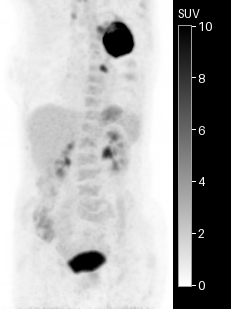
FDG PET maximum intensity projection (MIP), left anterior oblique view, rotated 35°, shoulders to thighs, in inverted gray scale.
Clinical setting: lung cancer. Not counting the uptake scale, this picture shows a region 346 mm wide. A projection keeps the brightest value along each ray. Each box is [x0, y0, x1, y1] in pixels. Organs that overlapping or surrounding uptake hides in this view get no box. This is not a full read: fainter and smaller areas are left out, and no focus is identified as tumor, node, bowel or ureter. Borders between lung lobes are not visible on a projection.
Liver [25, 104, 96, 177]: projected value about SUV 2.1. The spleen is at [107, 107, 142, 144], projected value about SUV 2.1. Left kidney [94, 122, 134, 179]: peak SUV 8.5 in this picture. Right kidney, [45, 132, 79, 189], peak SUV 7.2 in this picture. The urinary bladder is at [59, 245, 108, 275], peak above SUV 10, the top of the scale.
An area of increased uptake lies in the chest, left of the midline, covering [95, 14, 136, 62]; peak above SUV 10, the top of the scale. There is a focus of increased uptake in the chest, left of the midline (peak SUV 7.9 in this picture), at [98, 62, 109, 74]. A focus of increased uptake lies over the right thyroid lobe, at [70, 12, 77, 20]; peak SUV 3.9 in this picture.